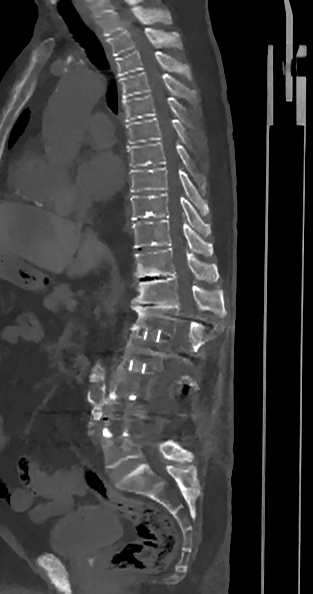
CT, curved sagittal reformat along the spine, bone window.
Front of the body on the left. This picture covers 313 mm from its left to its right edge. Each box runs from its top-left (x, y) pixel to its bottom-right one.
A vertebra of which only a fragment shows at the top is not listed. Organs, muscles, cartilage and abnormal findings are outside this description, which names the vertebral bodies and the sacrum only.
Vertebral bodies, top to bottom:
C7: (94, 0) to (111, 14) (cut by the top edge)
T1: (101, 12) to (123, 31)
T2: (110, 31) to (132, 51)
T3: (118, 51) to (141, 71)
T4: (123, 73) to (148, 93)
T5: (124, 95) to (154, 117)
T6: (129, 118) to (161, 141)
T7: (130, 142) to (164, 165)
T8: (132, 166) to (167, 189)
T9: (133, 193) to (168, 215)
T10: (135, 220) to (170, 243)
T11: (137, 248) to (174, 275)
T12: (137, 276) to (178, 303)
L1: (136, 304) to (176, 333)
L2: (127, 334) to (167, 367)
L3: (112, 364) to (154, 397)
L4: (107, 398) to (144, 429)
L5: (104, 432) to (141, 465)
Sacrum and coccyx: (117, 462) to (200, 583)